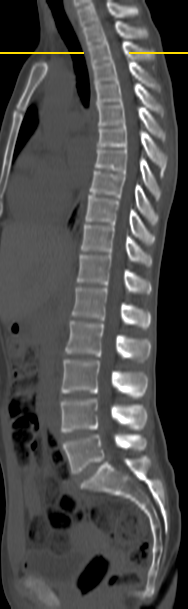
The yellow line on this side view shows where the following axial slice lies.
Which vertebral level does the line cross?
Level: T3.
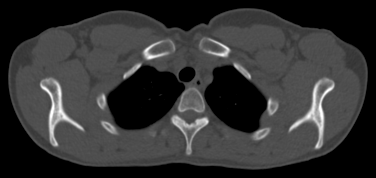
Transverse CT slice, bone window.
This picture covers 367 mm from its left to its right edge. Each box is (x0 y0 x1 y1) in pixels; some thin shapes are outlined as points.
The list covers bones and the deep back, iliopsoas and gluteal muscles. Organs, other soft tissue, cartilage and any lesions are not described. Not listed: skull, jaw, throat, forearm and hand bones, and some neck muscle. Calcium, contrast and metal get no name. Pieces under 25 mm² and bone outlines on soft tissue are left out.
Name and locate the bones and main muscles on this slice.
Structures:
- T3 vertebra: (178 87 204 112) and outline 178,118 188,124 203,118 208,121 191,138 190,154 186,154 185,135 172,123 172,119
- Left 1st rib: (234 62 250 78)
- Left 2nd rib: (266 98 278 115)
- Left 3rd rib: (251 128 270 140)
- Right 1st rib: (123 64 141 78)
- Right 2nd rib: (97 95 105 109)
- Right 3rd rib: (101 121 117 134)
- Left clavicle: (200 38 231 56)
- Right clavicle: (140 39 174 59)
- Left scapula: outline 321,77 330,78 334,87 322,101 325,117 323,141 319,148 315,148 317,130 311,123 290,131 290,128 308,108 313,85
- Right scapula: outline 47,77 59,82 65,110 82,128 60,123 55,128 57,146 49,140 47,119 51,101 40,87 40,81
- Left deep back muscles: (194 130 222 152)
- Right deep back muscles: (155 130 184 151)